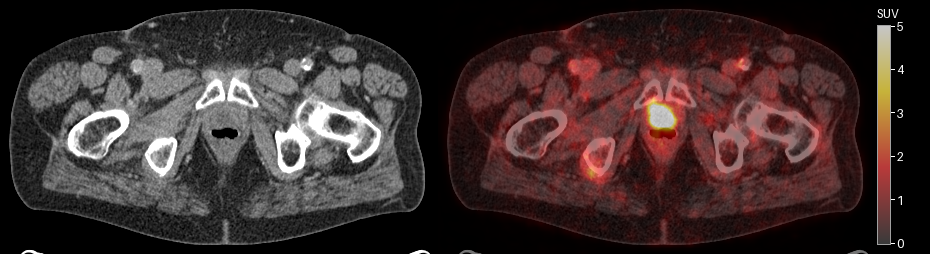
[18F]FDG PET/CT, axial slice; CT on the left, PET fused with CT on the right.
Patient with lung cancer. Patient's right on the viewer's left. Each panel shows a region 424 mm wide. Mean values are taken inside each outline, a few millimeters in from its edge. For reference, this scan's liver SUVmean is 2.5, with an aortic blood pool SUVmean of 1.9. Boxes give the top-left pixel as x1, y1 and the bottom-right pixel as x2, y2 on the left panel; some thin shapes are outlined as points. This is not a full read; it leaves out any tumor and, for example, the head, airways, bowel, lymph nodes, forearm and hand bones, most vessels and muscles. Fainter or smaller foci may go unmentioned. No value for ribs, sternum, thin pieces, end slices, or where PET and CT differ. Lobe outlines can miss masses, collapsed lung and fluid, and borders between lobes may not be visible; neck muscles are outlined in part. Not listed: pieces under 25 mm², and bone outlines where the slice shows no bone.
Pelvic level.
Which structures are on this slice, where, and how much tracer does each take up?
| Structure | Location | Uptake |
|---|---|---|
| left femoral artery | x1=301 y1=57 x2=312 y2=70 | - |
| right femoral artery | x1=132 y1=60 x2=143 y2=71 | - |
| left femoral vein | x1=284 y1=59 x2=300 y2=75 | - |
| right femoral vein | x1=149 y1=62 x2=160 y2=73 | - |
| left gluteus maximus | x1=244 y1=157 x2=399 y2=216 | SUVmean 0.5 |
| right gluteus maximus | x1=49 y1=159 x2=203 y2=215 | SUVmean 0.5 |
| left iliopsoas | x1=315 y1=69 x2=345 y2=102 | SUVmean 0.9 |
| right iliopsoas | x1=106 y1=76 x2=128 y2=104 | SUVmean 0.8 |
| left ischium | x1=275 y1=125 x2=309 y2=173 | SUVmean 0.7 |
| left pubic bone | x1=227 y1=76 x2=257 y2=107 | SUVmean 1.3 |
| right ischium | x1=146 y1=137 x2=175 y2=176 | SUVmean 1.3 |
| right pubic bone | x1=196 y1=76 x2=223 y2=108 | SUVmean 1.1 |
| left femur | x1=296 y1=97 x2=380 y2=161 | SUVmean 0.6 |
| right femur | x1=67 y1=109 x2=129 y2=158 | SUVmean 0.6 |
Further areas of uptake in the abdomen or pelvis: x1=211 y1=103 x2=235 y2=127; peak above SUV 5, the top of the scale.